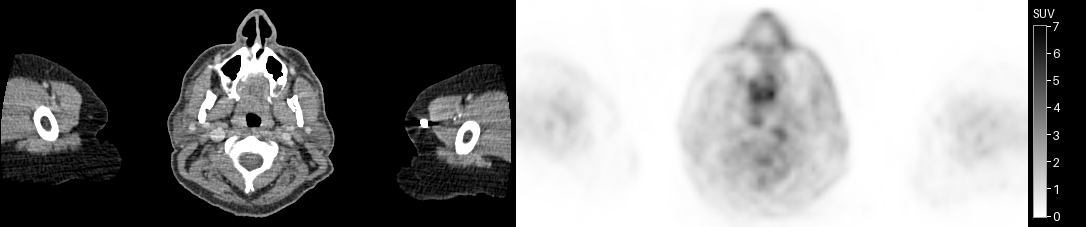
PET/CT with FDG, transverse slice; left: CT; right: PET, darker meaning more uptake.
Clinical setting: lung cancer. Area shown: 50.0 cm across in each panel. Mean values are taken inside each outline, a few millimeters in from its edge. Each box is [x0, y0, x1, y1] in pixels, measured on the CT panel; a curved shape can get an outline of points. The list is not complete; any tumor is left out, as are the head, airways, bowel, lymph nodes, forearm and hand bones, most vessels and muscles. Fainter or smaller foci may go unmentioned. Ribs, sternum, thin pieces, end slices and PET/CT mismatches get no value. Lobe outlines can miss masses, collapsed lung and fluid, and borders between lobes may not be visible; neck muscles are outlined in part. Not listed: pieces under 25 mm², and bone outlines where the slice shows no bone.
Level of the upper cervical spine.
Left humerus, [456, 120, 479, 154], SUVmean 1.2. Right humerus [33, 105, 57, 140]: SUVmean 1.2. Cervical vertebrae (parts of two levels) [224, 136, 235, 152] and outline 245,138 257,139 275,152 271,164 252,178 252,190 248,192 245,192 245,179 236,164 249,173 264,164 264,156 260,152 241,151 232,157 236,144: SUVmean 2.6.
Focal uptake at the level of the upper neck, over 4 cm in front of the spine, near the midline, at [233, 76, 259, 104]: peak SUV 6.1 in this picture.